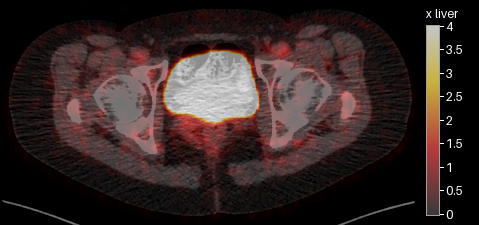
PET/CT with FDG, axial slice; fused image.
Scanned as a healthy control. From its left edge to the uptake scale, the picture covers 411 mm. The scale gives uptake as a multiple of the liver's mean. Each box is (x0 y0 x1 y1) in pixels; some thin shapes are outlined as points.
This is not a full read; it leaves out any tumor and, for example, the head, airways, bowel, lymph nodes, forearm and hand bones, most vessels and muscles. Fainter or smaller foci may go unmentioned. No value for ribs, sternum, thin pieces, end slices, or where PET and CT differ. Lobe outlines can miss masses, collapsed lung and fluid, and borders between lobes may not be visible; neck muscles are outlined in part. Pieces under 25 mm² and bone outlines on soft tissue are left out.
Pelvis.
Urinary bladder (175 83 249 105): peak above 4 times the liver's mean, the top of the scale. The left femoral artery is at (279 43 287 49). Right femoral artery: (131 47 138 55). Left external iliac or femoral vein at (271 44 281 55). Right external iliac or femoral vein at (137 49 149 58). Left gluteus maximus, outline 359,118 364,119 363,126 352,140 303,168 247,185 237,182 234,177 236,164 283,155, mean uptake 0.3 times the liver's. The right gluteus maximus is at outline 62,123 147,163 189,167 195,172 195,183 192,186 167,185 120,171 65,142 59,132, mean uptake 0.2 times the liver's. The right gluteus medius is at (56 83 70 117). Left iliopsoas (291 39 321 65): mean uptake 0.4 times the liver's. Right iliopsoas, (100 47 127 66), mean uptake 0.3 times the liver's. Left hip bone around the acetabulum outline 256,59 283,59 292,63 289,74 281,79 278,88 281,78 275,79 273,97 288,112 307,119 278,148 270,145 273,131 270,99 264,79 257,74: mean uptake 0.3 times the liver's. Right hip bone around the acetabulum (116 61 167 154): mean uptake 0.5 times the liver's. The left femur is at (277 67 355 124), mean uptake 0.2 times the liver's. The right femur is at (92 74 145 124) and (67 98 81 125), mean uptake 0.1 times the liver's.
On PET there is increased uptake at (163 50 258 123), in or next to the urinary bladder (peak above 4 times the liver's mean, the top of the scale). The bladder's uptake reaches beyond its CT outline.